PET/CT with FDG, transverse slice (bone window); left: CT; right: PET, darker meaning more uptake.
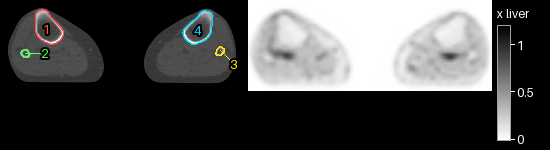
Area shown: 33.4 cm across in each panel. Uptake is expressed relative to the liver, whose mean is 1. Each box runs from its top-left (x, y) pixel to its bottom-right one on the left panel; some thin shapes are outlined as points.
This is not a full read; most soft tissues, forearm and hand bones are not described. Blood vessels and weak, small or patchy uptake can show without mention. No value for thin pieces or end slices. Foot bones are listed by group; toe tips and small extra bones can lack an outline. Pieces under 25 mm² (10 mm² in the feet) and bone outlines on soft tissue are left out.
Lower legs.
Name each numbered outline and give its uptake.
1: right tibia, mean uptake 0.1 times the liver's
2: right fibula
3: left fibula
4: left tibia, mean uptake 0.1 times the liver's